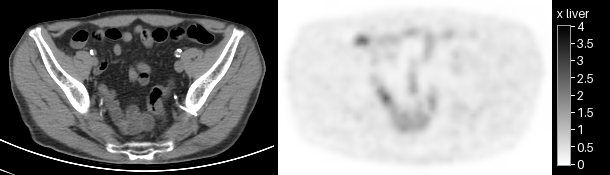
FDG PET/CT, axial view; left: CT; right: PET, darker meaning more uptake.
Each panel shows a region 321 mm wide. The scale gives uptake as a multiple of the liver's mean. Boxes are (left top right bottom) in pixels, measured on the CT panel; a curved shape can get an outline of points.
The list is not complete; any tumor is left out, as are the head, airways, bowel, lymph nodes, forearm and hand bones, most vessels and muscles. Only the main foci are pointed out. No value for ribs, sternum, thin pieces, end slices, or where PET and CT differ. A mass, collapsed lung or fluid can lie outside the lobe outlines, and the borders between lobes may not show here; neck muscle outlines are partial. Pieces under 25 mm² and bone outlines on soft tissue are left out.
The slice passes through the pelvis.
[{"structure": "left external iliac artery", "location": "(175 50 180 56)"}, {"structure": "right external iliac artery", "location": "(90 50 95 54)"}, {"structure": "left external iliac vein", "location": "(174 61 182 72)"}, {"structure": "right external iliac vein", "location": "(92 57 97 65)"}, {"structure": "left gluteus maximus", "location": "outline 238,98 242,98 244,102 240,115 220,139 187,154 175,153 177,146 220,122", "uptake": "mean uptake 0.4 times the liver's"}, {"structure": "right gluteus maximus", "location": "outline 31,101 40,104 59,124 100,144 106,155 91,154 49,134 32,114", "uptake": "mean uptake 0.3 times the liver's"}, {"structure": "left gluteus medius", "location": "outline 250,48 255,52 258,64 254,81 243,94 230,101 214,121 204,123 203,114 220,89 240,69", "uptake": "mean uptake 0.4 times the liver's"}, {"structure": "right gluteus medius", "location": "outline 21,48 25,49 38,78 72,113 72,123 62,122 44,104 31,100 21,89 15,72 15,58", "uptake": "mean uptake 0.3 times the liver's"}, {"structure": "left gluteus minimus", "location": "outline 242,39 247,41 248,47 236,72 211,94 213,87 232,62 237,45"}, {"structure": "right gluteus minimus", "location": "outline 30,41 33,42 47,72 60,87 64,98 50,87 36,70 28,53"}, {"structure": "left iliopsoas", "location": "(179 32 230 77)", "uptake": "mean uptake 0.5 times the liver's"}, {"structure": "right iliopsoas", "location": "(48 42 92 80)", "uptake": "mean uptake 0.3 times the liver's"}, {"structure": "left ilium", "location": "outline 235,29 243,34 228,68 196,114 187,112 183,108 191,85 218,60", "uptake": "mean uptake 0.4 times the liver's"}, {"structure": "right ilium", "location": "outline 34,28 39,28 43,41 59,66 84,87 88,97 86,112 81,113 75,109 48,72 38,46 29,34", "uptake": "mean uptake 0.3 times the liver's"}, {"structure": "sacrum", "location": "(107 142 172 159)", "uptake": "mean uptake 0.2 times the liver's"}]
There is increased uptake outside the named organs at (81 38 87 42) (peak uptake 2.3 times the liver's mean).